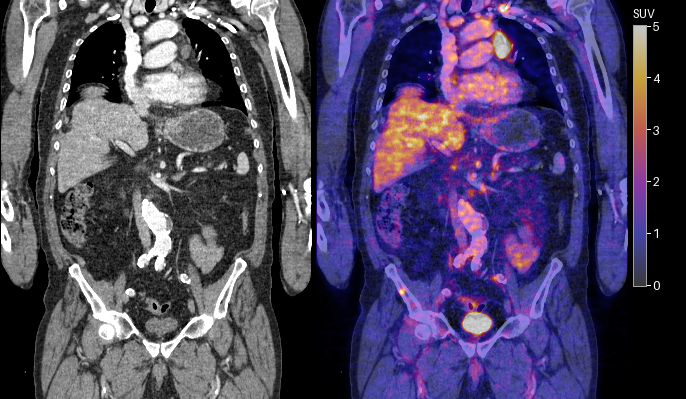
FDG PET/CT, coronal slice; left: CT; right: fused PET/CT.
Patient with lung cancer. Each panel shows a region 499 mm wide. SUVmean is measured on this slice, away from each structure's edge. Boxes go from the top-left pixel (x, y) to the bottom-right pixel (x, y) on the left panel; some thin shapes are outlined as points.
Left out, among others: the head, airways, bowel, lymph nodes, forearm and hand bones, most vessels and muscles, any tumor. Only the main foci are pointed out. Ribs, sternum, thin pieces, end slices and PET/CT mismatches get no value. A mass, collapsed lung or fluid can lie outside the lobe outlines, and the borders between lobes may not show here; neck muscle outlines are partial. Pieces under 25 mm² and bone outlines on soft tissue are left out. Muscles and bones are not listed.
The plane lies in the middle of the trunk.
[{"structure": "left adrenal", "location": "(172, 171) to (184, 180)"}, {"structure": "bladder", "location": "(145, 316) to (176, 334)", "uptake": "peak above the display maximum of SUV 5"}, {"structure": "liver", "location": "(57, 87) to (147, 192)", "uptake": "mean SUV 3.2"}, {"structure": "lower lobe of the left lung", "location": "(230, 106) to (246, 112) and (202, 103) to (208, 105)"}, {"structure": "lower lobe of the right lung", "location": "(66, 84) to (79, 104) and (106, 88) to (120, 101)"}, {"structure": "middle lobe of the right lung", "location": "(71, 64) to (119, 93)", "uptake": "mean SUV 0.6"}, {"structure": "upper lobe of the left lung", "location": "outline (186, 18) (196, 19) (217, 34) (228, 53) (232, 75) (242, 99) (243, 107) (220, 102) (223, 89) (217, 80) (205, 76) (202, 72) (204, 69) (200, 67) (199, 59) (196, 56) (198, 43) (183, 26) (183, 19)", "uptake": "mean SUV 0.7"}, {"structure": "upper lobe of the right lung", "location": "(74, 21) to (123, 65)", "uptake": "mean SUV 0.5"}, {"structure": "pancreas", "location": "(216, 163) to (225, 168)"}, {"structure": "spleen", "location": "(237, 152) to (248, 173)"}, {"structure": "stomach with its contents", "location": "(163, 109) to (224, 152)", "uptake": "mean SUV 1.0"}, {"structure": "left lobe of the thyroid", "location": "(154, 0) to (167, 11)", "uptake": "mean SUV 1.5"}, {"structure": "right lobe of the thyroid", "location": "(131, 0) to (143, 13)", "uptake": "mean SUV 1.7"}, {"structure": "heart muscle", "location": "(176, 68) to (206, 107)", "uptake": "mean SUV 1.8"}, {"structure": "left atrium", "location": "(144, 71) to (179, 101)", "uptake": "mean SUV 2.7"}, {"structure": "right atrium", "location": "(124, 73) to (148, 102)", "uptake": "mean SUV 2.3"}, {"structure": "left ventricle", "location": "(175, 77) to (196, 102)", "uptake": "mean SUV 3.0"}, {"structure": "aorta", "location": "(141, 199) to (170, 250) and (144, 21) to (176, 43)", "uptake": "mean SUV 2.4"}, {"structure": "left common iliac artery", "location": "(155, 250) to (166, 269)", "uptake": "mean SUV 1.7"}, {"structure": "left iliac artery", "location": "(180, 274) to (189, 283)"}, {"structure": "right iliac artery", "location": "(138, 248) to (157, 266) and (126, 289) to (133, 295)", "uptake": "mean SUV 2.1"}, {"structure": "left external iliac vein", "location": "(188, 299) to (194, 313)"}, {"structure": "right iliac vein", "location": "(122, 293) to (128, 303)"}, {"structure": "IVC", "location": "(133, 192) to (149, 245) and (133, 102) to (149, 115)", "uptake": "mean SUV 2.0"}, {"structure": "portal or splenic vein", "location": "(115, 139) to (135, 157) and (192, 167) to (204, 172)"}, {"structure": "pulmonary artery", "location": "(143, 40) to (175, 65)", "uptake": "mean SUV 2.5"}]
Focal uptake in the chest, left of the midline, next to the upper lobe of the left lung, at (177, 33) to (193, 57): peak above the display maximum of SUV 5. Focal uptake in the lower neck or upper chest, left of the midline, next to a left rib, at (183, 5) to (190, 10): peak above the display maximum of SUV 5.